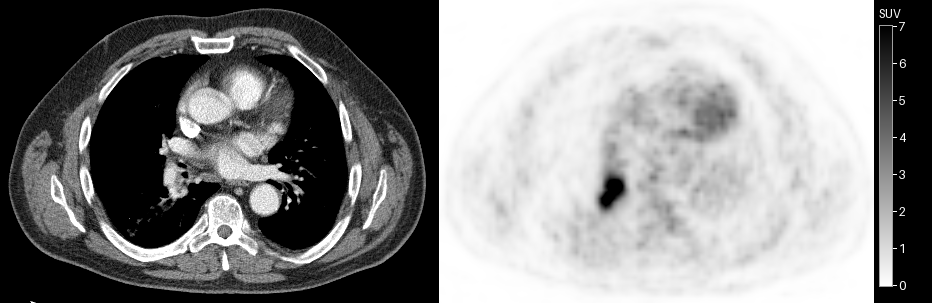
[18F]FDG PET/CT, axial slice; left: CT; right: PET, darker meaning more uptake.
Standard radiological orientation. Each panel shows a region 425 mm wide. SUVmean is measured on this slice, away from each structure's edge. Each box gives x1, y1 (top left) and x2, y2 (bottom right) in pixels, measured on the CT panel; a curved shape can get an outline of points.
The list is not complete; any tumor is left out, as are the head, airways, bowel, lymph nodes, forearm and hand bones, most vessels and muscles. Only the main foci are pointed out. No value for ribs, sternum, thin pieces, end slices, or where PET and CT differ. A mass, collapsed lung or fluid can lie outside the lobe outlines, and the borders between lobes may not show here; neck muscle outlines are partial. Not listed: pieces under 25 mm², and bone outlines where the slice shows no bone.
Chest.
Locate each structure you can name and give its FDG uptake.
| Structure | Location | Uptake |
|---|---|---|
| left lower lobe | x1=259 y1=160 x2=346 y2=249 and x1=291 y1=187 x2=298 y2=193 | SUVmean 0.7 |
| right lower lobe | x1=93 y1=171 x2=158 y2=242 and outline 191,183 195,184 196,192 203,198 202,202 196,209 191,225 186,230 183,227 183,232 173,239 176,230 170,225 166,229 162,227 170,219 177,221 192,200 196,199 and x1=139 y1=217 x2=167 y2=247 | SUVmean 0.5 |
| right middle lobe | x1=105 y1=100 x2=175 y2=175 | SUVmean 0.5 |
| left upper lobe | x1=259 y1=56 x2=346 y2=172 | SUVmean 0.6 |
| right upper lobe | outline 173,56 207,58 184,80 176,102 174,99 161,108 120,108 107,120 104,133 113,156 135,173 114,175 107,170 93,178 91,136 105,100 117,83 137,66 151,59 | SUVmean 0.4 |
| myocardium | x1=257 y1=89 x2=293 y2=130 | SUVmean 3.8 |
| left atrium | x1=207 y1=133 x2=261 y2=173 | SUVmean 1.6 |
| right atrium | x1=179 y1=86 x2=192 y2=110 | - |
| right ventricle | x1=219 y1=66 x2=266 y2=105 | SUVmean 1.7 |
| aorta | x1=188 y1=93 x2=230 y2=124 and x1=250 y1=183 x2=278 y2=215 | SUVmean 1.7 |
| left deep back muscles | x1=230 y1=248 x2=269 y2=273 | SUVmean 0.9 |
| right deep back muscles | x1=177 y1=246 x2=220 y2=273 | SUVmean 0.9 |
| left scapula | outline 383,171 386,175 385,195 377,206 370,223 363,227 | - |
| right scapula | outline 52,177 60,183 66,204 83,230 73,224 65,208 53,199 50,191 | SUVmean 0.9 |
| sternum | x1=193 y1=37 x2=233 y2=53 | - |
| vertebrae (parts of two levels) | x1=190 y1=196 x2=256 y2=253 and x1=222 y1=251 x2=227 y2=269 | SUVmean 2.1 |
| right ribs | x1=99 y1=65 x2=130 y2=99 and x1=79 y1=119 x2=90 y2=152 and x1=80 y1=168 x2=92 y2=204 and outline 202,216 207,224 188,243 184,252 149,261 134,258 119,249 102,227 106,225 131,245 156,250 183,237 | - |
| left ribs | outline 296,51 301,52 323,69 326,76 324,84 303,62 294,56 and x1=339 y1=103 x2=350 y2=141 and x1=348 y1=165 x2=360 y2=204 and outline 347,217 346,227 337,241 317,258 307,262 282,258 295,259 312,250 and x1=243 y1=221 x2=250 y2=233 | - |
Focal uptake in the right lung field, in or next to the right lower lobe, at x1=158 y1=167 x2=188 y2=213: peak above SUV 7, the top of the scale.